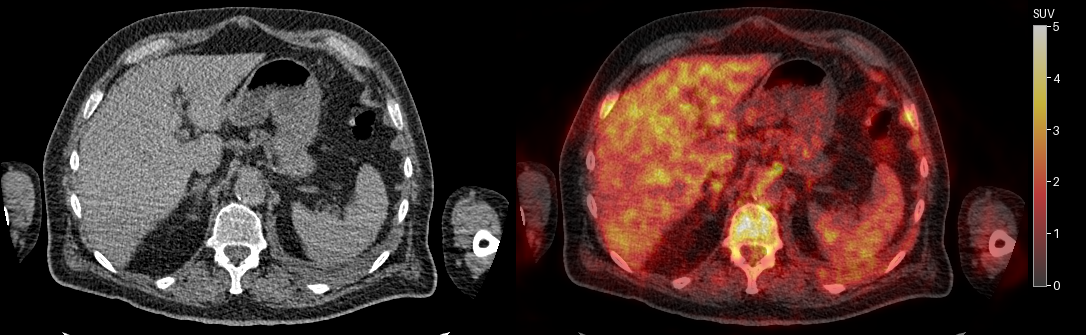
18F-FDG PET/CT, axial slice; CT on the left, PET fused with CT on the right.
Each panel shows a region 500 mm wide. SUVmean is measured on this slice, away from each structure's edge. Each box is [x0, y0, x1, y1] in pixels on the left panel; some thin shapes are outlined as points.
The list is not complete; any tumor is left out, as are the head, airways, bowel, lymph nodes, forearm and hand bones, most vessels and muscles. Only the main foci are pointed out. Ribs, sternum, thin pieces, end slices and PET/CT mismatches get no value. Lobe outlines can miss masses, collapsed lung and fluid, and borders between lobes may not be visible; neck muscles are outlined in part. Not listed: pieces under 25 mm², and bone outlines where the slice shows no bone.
Abdominal level.
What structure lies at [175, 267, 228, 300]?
Right deep back muscles, SUVmean about 1.0.
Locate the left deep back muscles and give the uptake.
At [244, 271, 299, 303]; SUVmean about 0.9.
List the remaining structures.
Inferior vena cava: [195, 158, 219, 173]; SUVmean about 2.3
Right adrenal gland: [186, 178, 210, 201]
Right humerus: [4, 212, 10, 222]
Liver: [78, 53, 263, 264]; SUVmean about 2.3
Spleen: [292, 165, 388, 264]; SUVmean about 2.0
Vertebrae (parts of two levels): [209, 204, 265, 261] and outline 223,261 237,268 248,262 256,262 256,266 248,267 239,276 240,292 231,292 232,276 227,267 221,266 220,262; SUVmean about 3.7
Portal and splenic vein: [180, 130, 188, 140]
Aorta: [234, 174, 265, 204]; SUVmean about 2.0
Left humerus: [473, 229, 498, 256]; SUVmean about 1.1
Stomach: [223, 57, 320, 177]; SUVmean about 0.9
Right ribs: [85, 96, 100, 116] and [71, 151, 77, 168] and [71, 194, 79, 216] and [94, 250, 113, 270] and [156, 278, 173, 287]
Left ribs: [389, 104, 400, 126] and [405, 158, 411, 175] and [399, 200, 407, 218] and [371, 250, 388, 269] and [309, 285, 329, 291]
Pancreas: [251, 130, 271, 147]